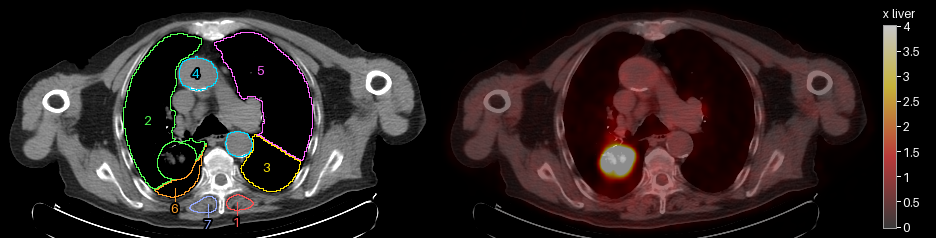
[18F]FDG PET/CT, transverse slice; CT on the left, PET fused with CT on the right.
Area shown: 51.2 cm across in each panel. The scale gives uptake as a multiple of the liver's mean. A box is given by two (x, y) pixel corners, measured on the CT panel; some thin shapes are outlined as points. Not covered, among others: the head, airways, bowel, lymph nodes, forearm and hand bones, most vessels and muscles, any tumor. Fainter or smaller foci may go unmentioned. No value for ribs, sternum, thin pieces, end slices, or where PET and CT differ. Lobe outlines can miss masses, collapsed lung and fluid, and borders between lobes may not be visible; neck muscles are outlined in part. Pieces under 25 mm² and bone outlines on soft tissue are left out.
The slice passes through the chest.
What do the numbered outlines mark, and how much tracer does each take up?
1: left paraspinal muscles, about 0.4 x liver
2: upper lobe of the right lung, about 0.3 x liver
3: lower lobe of the left lung, about 0.3 x liver
4: aorta, about 0.6 x liver
5: upper lobe of the left lung, about 0.2 x liver
6: lower lobe of the right lung
7: right paraspinal muscles, about 0.6 x liver
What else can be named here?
Pulmonary artery: (218, 87)-(257, 130); about 0.7 x liver
Left humerus: (366, 70)-(390, 94); about 0.2 x liver
Right humerus: (43, 89)-(69, 112); about 0.2 x liver
Left scapula: outline (335, 149) (342, 154) (339, 164) (334, 169) (327, 168) (314, 191) (307, 195) (305, 192) (315, 185) (320, 171)
Right scapula: outline (104, 162) (110, 168) (125, 196) (130, 200) (141, 202) (140, 206) (130, 203) (112, 180) (102, 178) (98, 174) (97, 169)
Sternum: (199, 21)-(225, 39)
Vertebrae (parts of two levels): (205, 149)-(231, 160) and (196, 158)-(244, 197) and (218, 196)-(224, 213)
Right ribs: (121, 50)-(145, 95) and (116, 118)-(122, 137) and (122, 152)-(132, 168) and (200, 172)-(204, 184) and (134, 179)-(152, 200)
Left ribs: (297, 60)-(313, 84) and (313, 105)-(319, 123) and (308, 138)-(316, 154) and (293, 168)-(308, 189)
A focus of increased uptake lies in the right lung field, in or next to the upper lobe of the right lung, at (157, 136)-(196, 179); peak above the display maximum of 4 x liver.